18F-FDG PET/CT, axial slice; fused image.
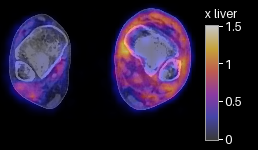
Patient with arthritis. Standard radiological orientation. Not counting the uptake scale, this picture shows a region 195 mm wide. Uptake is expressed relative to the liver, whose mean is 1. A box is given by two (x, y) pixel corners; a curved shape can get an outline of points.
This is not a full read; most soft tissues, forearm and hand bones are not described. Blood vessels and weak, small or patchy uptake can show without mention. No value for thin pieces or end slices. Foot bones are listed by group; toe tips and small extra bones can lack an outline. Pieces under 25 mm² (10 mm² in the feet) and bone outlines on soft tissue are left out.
Ankle or foot level.
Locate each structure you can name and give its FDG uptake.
| Structure | Location | Uptake |
|---|---|---|
| left fibula | (158, 59)-(182, 79) | mean uptake 0.2 times the liver's |
| right fibula | (16, 60)-(36, 81) | mean uptake 0.1 times the liver's |
| left tibia | (125, 25)-(179, 74) | mean uptake 0.2 times the liver's |
| right tibia | (16, 25)-(67, 76) | mean uptake 0.1 times the liver's |
| left tarsal bones | (143, 45)-(148, 50) | - |
Focal uptake in the left ankle or foot, next to the left tibia, at (117, 36)-(131, 58): peak uptake 1.3 times the liver's mean. There is a focus of increased uptake in the left ankle or foot, next to the left fibula (peak uptake 1.1 times the liver's mean), at (178, 56)-(188, 80). There is a focus of increased uptake in the left ankle or foot, next to the left fibula (peak uptake 1.1 times the liver's mean), at (162, 84)-(176, 96). A focus of increased uptake lies in the left ankle or foot, next to the left tibia, at (124, 17)-(144, 33); peak uptake 1.0 times the liver's mean. Blood vessels and other physiologic uptake can look like this, as can disease.